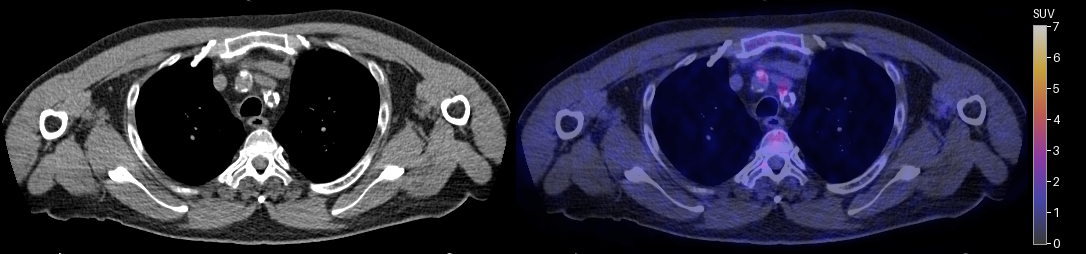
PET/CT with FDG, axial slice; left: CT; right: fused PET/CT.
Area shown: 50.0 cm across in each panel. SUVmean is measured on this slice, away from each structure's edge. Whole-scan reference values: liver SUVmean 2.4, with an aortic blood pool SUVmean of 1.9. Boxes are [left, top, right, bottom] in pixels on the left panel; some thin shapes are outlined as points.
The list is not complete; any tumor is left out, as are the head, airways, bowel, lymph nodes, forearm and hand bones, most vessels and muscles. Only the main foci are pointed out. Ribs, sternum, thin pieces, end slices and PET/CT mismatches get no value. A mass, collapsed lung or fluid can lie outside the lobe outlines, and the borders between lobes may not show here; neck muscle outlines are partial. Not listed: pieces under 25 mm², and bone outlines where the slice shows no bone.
Chest.
Upper lobe of the left lung [274, 52, 377, 182]: mean SUV 0.5, well below the liver. The upper lobe of the right lung is at [137, 59, 243, 183], mean SUV 0.6, well below the liver. Left paraspinal muscles, [266, 178, 297, 205], mean SUV 0.7. Right paraspinal muscles [221, 178, 256, 206]: mean SUV 0.9. The left humerus is at [441, 95, 469, 124], mean SUV 0.6. Right humerus, [39, 109, 67, 138], mean SUV 0.7. The left scapula is at outline 390,164 402,168 398,177 378,181 353,205 339,213 333,213 335,209 352,203, mean SUV 0.7. The right scapula is at outline 118,166 123,167 160,201 171,206 184,205 186,209 171,209 157,202 138,185 113,180 109,172, mean SUV 0.8. Sternum at [223, 31, 289, 56]. Vertebrae (parts of two levels) [244, 130, 276, 154] and outline 251,155 250,163 258,175 267,169 267,156 270,155 291,180 285,184 278,175 271,174 260,180 246,174 236,186 231,186 231,176 and [258, 196, 263, 202]: mean SUV 1.9. Right ribs at [158, 55, 179, 69] and [127, 84, 139, 108] and [129, 126, 150, 168] and [218, 151, 245, 182] and [177, 189, 190, 191]. Left ribs at [328, 43, 350, 55] and [369, 63, 382, 83] and [378, 104, 387, 134] and [276, 148, 288, 169] and outline 366,156 370,156 367,166 350,185 331,192 321,192 310,187 339,180 362,163.